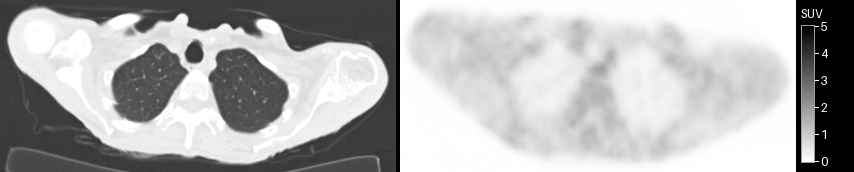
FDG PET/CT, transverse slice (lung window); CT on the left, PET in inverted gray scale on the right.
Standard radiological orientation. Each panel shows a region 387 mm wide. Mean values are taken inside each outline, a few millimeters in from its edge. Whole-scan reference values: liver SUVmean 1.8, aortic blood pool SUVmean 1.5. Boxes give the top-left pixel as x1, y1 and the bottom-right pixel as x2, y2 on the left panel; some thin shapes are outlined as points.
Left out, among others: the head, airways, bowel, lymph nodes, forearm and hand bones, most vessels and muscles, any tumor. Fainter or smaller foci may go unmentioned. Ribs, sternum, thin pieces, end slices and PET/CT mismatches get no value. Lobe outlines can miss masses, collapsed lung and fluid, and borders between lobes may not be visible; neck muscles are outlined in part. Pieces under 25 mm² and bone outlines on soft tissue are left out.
The slice passes through the chest.
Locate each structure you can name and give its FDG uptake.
The left upper lobe is at x1=209 y1=48 x2=287 y2=133, SUVmean 0.3, well below the liver. The right upper lobe is at x1=112 y1=43 x2=187 y2=122, SUVmean 0.3, well below the liver. The left thyroid lobe is at x1=197 y1=31 x2=209 y2=42. The right thyroid lobe is at x1=189 y1=30 x2=196 y2=36. Left deep back muscles x1=195 y1=126 x2=218 y2=145: SUVmean 0.9. Right deep back muscles x1=159 y1=123 x2=184 y2=144: SUVmean 0.9. Left clavicle at x1=257 y1=20 x2=278 y2=33. The right clavicle is at x1=109 y1=15 x2=137 y2=28. Left humerus, x1=333 y1=51 x2=377 y2=94, SUVmean 0.9. The right humerus is at x1=21 y1=19 x2=56 y2=54, SUVmean 0.8. Left scapula outline 328,78 345,95 343,99 328,100 318,105 309,120 291,137 254,149 273,137 288,136 310,114: SUVmean 1.0. Right scapula, outline 77,29 83,30 89,40 88,52 77,61 82,68 80,84 83,95 90,107 98,114 104,114 105,124 112,128 110,133 96,114 88,112 76,91 56,75 57,70 71,61 51,56 52,50 58,42 68,40, SUVmean 0.9. Vertebrae (parts of three levels) x1=188 y1=71 x2=207 y2=80 and x1=180 y1=78 x2=207 y2=99 and x1=160 y1=106 x2=185 y2=128 and x1=197 y1=109 x2=219 y2=133 and x1=183 y1=114 x2=201 y2=147: SUVmean 1.3. Right ribs: x1=131 y1=46 x2=147 y2=57 and x1=105 y1=72 x2=113 y2=85 and x1=103 y1=98 x2=111 y2=110 and x1=158 y1=104 x2=172 y2=119 and x1=114 y1=120 x2=141 y2=131. Left ribs: x1=259 y1=57 x2=276 y2=71 and x1=289 y1=85 x2=296 y2=97 and x1=283 y1=109 x2=290 y2=120 and x1=212 y1=110 x2=222 y2=126 and x1=260 y1=126 x2=276 y2=136.